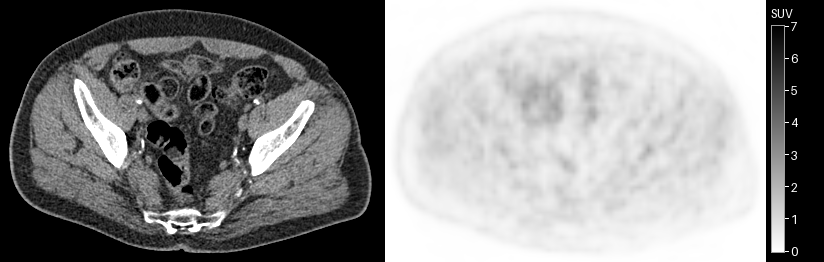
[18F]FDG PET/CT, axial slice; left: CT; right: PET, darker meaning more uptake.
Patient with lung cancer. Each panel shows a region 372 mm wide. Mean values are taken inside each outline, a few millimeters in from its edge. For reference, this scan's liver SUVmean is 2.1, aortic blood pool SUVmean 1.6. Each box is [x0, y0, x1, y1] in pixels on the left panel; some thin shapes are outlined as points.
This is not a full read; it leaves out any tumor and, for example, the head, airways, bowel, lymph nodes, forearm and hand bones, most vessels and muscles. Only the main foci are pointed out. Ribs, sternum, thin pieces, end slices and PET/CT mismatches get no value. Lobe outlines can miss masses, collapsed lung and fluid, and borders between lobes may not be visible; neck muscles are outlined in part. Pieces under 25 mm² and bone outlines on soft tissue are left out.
The slice passes through the pelvis.
Left iliac artery at [253, 98, 262, 103]. Right iliac artery: [133, 95, 142, 103]. Left iliac vein at [238, 114, 246, 130]. The right iliac vein is at [137, 108, 146, 120]. The left gluteus maximus is at [224, 172, 343, 234], mean SUV 0.6. The right gluteus maximus is at outline 35,151 117,192 142,218 140,227 126,227 99,211 43,187 33,176 32,155, mean SUV 0.7. Left gluteus medius [264, 111, 345, 190]: mean SUV 1.1. Right gluteus medius, [33, 88, 80, 162] and [96, 166, 102, 171], mean SUV 1.2. Left gluteus minimus, outline 323,106 333,111 316,137 296,156 280,162 281,154 303,133 314,112, mean SUV 1.0. Right gluteus minimus, outline 60,81 65,81 71,89 77,113 94,137 100,153 83,145 64,120 58,93, mean SUV 1.0. Left iliopsoas muscle [247, 83, 316, 134]: mean SUV 1.0. The right iliopsoas muscle is at outline 78,68 105,83 113,94 132,101 134,116 126,127 116,125 101,111 86,84 76,76, mean SUV 0.9. The left iliac bone is at outline 304,100 313,103 313,111 296,139 262,173 253,174 249,158 255,141 285,123, mean SUV 1.2. Right iliac bone outline 75,80 85,84 95,107 125,135 126,156 120,167 110,162 84,122 73,88: mean SUV 1.1. Sacrum, [144, 209, 225, 233], mean SUV 0.8.